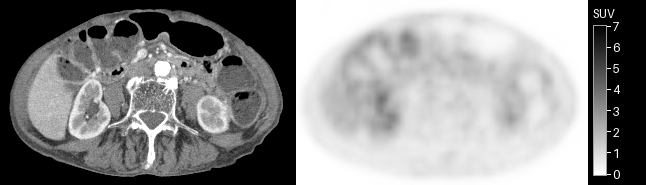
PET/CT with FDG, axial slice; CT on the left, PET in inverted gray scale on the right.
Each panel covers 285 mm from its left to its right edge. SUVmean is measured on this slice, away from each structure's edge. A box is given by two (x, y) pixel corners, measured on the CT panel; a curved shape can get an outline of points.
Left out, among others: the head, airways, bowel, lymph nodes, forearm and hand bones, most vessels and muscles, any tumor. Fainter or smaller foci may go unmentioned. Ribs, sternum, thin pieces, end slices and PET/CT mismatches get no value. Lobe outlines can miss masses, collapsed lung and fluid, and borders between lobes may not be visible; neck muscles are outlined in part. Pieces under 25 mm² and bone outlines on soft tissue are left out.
Abdominal level.
On this slice:
Left kidney: (197, 95)-(229, 132); SUVmean 1.9, similar to the liver
Right kidney: (68, 79)-(110, 138); SUVmean 2.5, above the liver
Liver: (27, 56)-(70, 138); SUVmean 1.9
Stomach: outline (176, 21) (192, 22) (193, 24) (207, 25) (208, 27) (215, 28) (216, 30) (218, 30) (218, 31) (223, 35) (224, 38) (224, 49) (223, 51) (219, 52) (218, 54) (211, 54) (210, 55) (193, 55) (190, 54) (189, 52) (184, 51) (183, 49) (180, 49) (177, 45) (178, 45) (179, 47) (209, 48) (211, 45) (213, 44) (214, 36) (213, 33) (211, 32) (209, 29) (205, 29) (204, 27) (201, 26) (196, 26) (195, 24) (188, 24) (187, 23) (177, 23) (176, 24) (173, 24) (172, 23) (168, 23) (168, 22) (175, 22)
Aorta: (154, 61)-(169, 75)
Left deep back muscles: (157, 138)-(213, 174); SUVmean 0.6
Right deep back muscles: (87, 136)-(144, 172); SUVmean 0.6
Left psoas: (182, 85)-(199, 117); SUVmean 0.9
Right psoas: (105, 82)-(124, 114); SUVmean 0.9
Vertebra: outline (134, 78) (142, 81) (175, 78) (176, 118) (196, 132) (193, 134) (184, 127) (179, 127) (175, 134) (172, 129) (157, 132) (153, 138) (153, 160) (147, 167) (147, 132) (141, 127) (128, 127) (126, 134) (122, 135) (121, 127) (110, 126) (127, 115) (131, 98) (127, 85); SUVmean 1.1